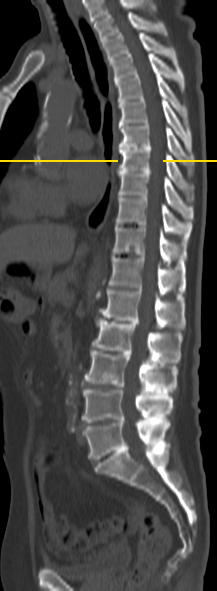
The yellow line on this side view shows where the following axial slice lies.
The slice is at T8.
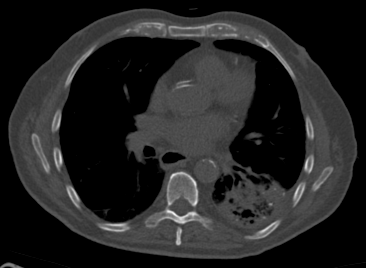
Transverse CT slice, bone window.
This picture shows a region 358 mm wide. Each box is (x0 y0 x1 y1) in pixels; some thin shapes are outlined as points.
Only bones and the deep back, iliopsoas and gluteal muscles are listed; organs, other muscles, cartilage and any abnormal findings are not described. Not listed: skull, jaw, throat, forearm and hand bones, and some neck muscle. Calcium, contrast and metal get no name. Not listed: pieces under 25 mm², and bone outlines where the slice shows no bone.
Part of T7: (176 226 181 245). The T8 vertebra is at outline 174,172 182,172 191,179 197,189 197,203 193,206 184,197 178,197 167,208 179,217 195,211 209,218 212,221 210,230 198,220 179,223 169,217 159,220 155,226 145,225 148,217 163,211 168,205 168,180. Left rib 4 at (254 35 295 80). Left rib 5: (307 117 312 140). The left rib 6 is at (304 155 312 174). Left rib 7: (293 183 304 206). The left rib 8 is at (244 221 278 239). Right rib 4: (64 47 93 88). The right rib 5 is at (51 110 60 133). Right rib 6 at (54 147 61 171). Right rib 7: (67 186 80 210). Right rib 8: (99 223 130 231). Sternum: (168 25 206 36). The left scapula is at (312 167 332 190). The right scapula is at (32 134 49 171). The left paraspinal muscles are at (184 224 223 243). Right paraspinal muscles at (138 221 173 240).